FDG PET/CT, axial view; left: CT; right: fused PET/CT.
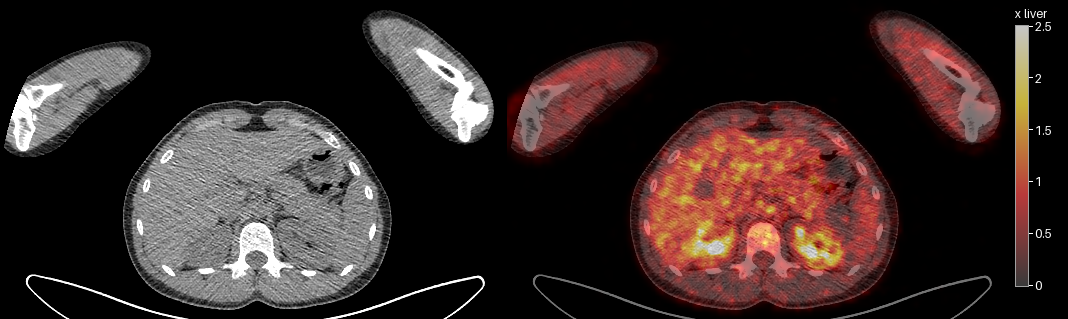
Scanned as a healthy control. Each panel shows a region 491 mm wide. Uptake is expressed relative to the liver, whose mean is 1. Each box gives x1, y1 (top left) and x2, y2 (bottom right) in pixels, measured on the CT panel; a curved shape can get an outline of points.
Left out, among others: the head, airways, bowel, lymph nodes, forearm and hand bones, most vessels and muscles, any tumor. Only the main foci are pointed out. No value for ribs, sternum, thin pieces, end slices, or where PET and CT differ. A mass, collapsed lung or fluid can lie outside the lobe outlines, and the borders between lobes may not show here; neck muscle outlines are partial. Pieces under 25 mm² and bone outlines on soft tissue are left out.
Abdominal level.
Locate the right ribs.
At x1=161 y1=150 x2=173 y2=161 and x1=143 y1=180 x2=150 y2=190 and x1=137 y1=220 x2=142 y2=233 and x1=163 y1=265 x2=173 y2=275 and x1=198 y1=268 x2=213 y2=273.
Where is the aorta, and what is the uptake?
At x1=253 y1=201 x2=271 y2=217; mean uptake 1.5 times the liver's.
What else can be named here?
Liver: x1=143 y1=127 x2=326 y2=269; mean uptake on this slice 1.0 times the whole liver's mean outside the focus
Vertebra: outline 254,222 268,228 274,258 291,265 281,267 279,276 272,275 267,267 263,267 269,257 257,249 249,250 243,256 248,266 234,278 231,268 223,267 237,261 241,231; mean uptake 1.2 times the liver's
Spleen: x1=328 y1=181 x2=370 y2=268; mean uptake 0.7 times the liver's
Right deep back muscles: x1=180 y1=273 x2=253 y2=298; mean uptake 0.3 times the liver's
Left humerus: x1=452 y1=98 x2=478 y2=140; mean uptake 0.1 times the liver's
Left ribs: x1=326 y1=134 x2=339 y2=147 and x1=349 y1=162 x2=359 y2=173 and x1=365 y1=187 x2=371 y2=198 and x1=369 y1=224 x2=374 y2=238 and x1=341 y1=265 x2=351 y2=275 and x1=303 y1=271 x2=314 y2=275
Stomach: x1=304 y1=149 x2=344 y2=188; mean uptake 0.3 times the liver's
Right humerus: x1=12 y1=94 x2=34 y2=149; mean uptake 0.1 times the liver's
Left kidney: x1=278 y1=219 x2=329 y2=266
Inferior vena cava: x1=221 y1=201 x2=244 y2=221; mean uptake 0.9 times the liver's
Left deep back muscles: x1=261 y1=271 x2=331 y2=300; mean uptake 0.3 times the liver's
Left adrenal gland: x1=279 y1=210 x2=287 y2=215
Pancreas: x1=275 y1=176 x2=335 y2=223; mean uptake 0.9 times the liver's
Right kidney: x1=189 y1=226 x2=231 y2=263
On PET there is increased uptake at x1=290 y1=229 x2=296 y2=238 and x1=293 y1=243 x2=324 y2=261, in or next to the left kidney (highest among them: peak above 2.5 times the liver's mean, the top of the scale). Increased uptake in or close to the right kidney lies at x1=186 y1=240 x2=218 y2=254; peak above 2.5 times the liver's mean, the top of the scale.
There is a focus of increased uptake over the liver (peak above 2.5 times the liver's mean, the top of the scale), at x1=191 y1=229 x2=196 y2=236.